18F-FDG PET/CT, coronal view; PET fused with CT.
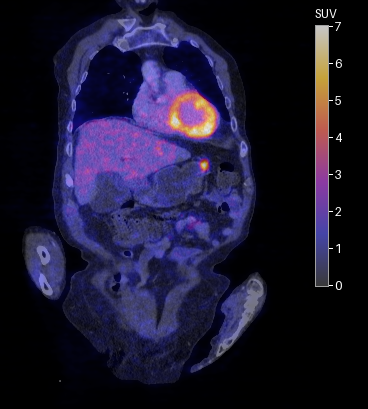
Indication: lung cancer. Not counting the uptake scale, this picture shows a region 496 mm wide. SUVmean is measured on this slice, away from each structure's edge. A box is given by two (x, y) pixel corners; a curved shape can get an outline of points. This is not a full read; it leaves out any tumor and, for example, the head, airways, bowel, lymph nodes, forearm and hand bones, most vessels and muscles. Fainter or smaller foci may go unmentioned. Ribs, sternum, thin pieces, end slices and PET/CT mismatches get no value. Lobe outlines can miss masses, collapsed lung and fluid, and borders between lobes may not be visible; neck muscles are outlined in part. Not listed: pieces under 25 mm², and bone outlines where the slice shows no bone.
The plane lies in the front part of the trunk.
| Structure | Location | Uptake |
|---|---|---|
| gallbladder | (90, 171)-(130, 212) | SUVmean about 0.9 |
| liver | (74, 119)-(189, 203) | SUVmean about 2.0 |
| right lower lobe | (73, 89)-(123, 128) | SUVmean about 0.6 |
| right middle lobe | outline (110, 80) (122, 80) (139, 84) (128, 104) (131, 117) (124, 115) (117, 104) (100, 90) (91, 88) (77, 95) (82, 88) (82, 83) (97, 84) | SUVmean about 0.5 |
| left upper lobe | outline (182, 42) (186, 42) (196, 48) (205, 57) (215, 78) (217, 88) (224, 99) (228, 120) (223, 118) (217, 106) (199, 92) (184, 73) (171, 68) (165, 62) (164, 49) (178, 48) | SUVmean about 0.6 |
| right upper lobe | (84, 46)-(142, 83) | SUVmean about 0.5 |
| stomach | (139, 161)-(205, 207) | SUVmean about 1.0 |
| myocardium | outline (187, 89) (203, 95) (217, 109) (219, 124) (210, 135) (205, 137) (187, 135) (178, 128) (173, 120) (171, 104) | SUVmean about 4.8 |
| right atrium | (129, 84)-(153, 122) | SUVmean about 1.7 |
| left ventricle | (183, 97)-(213, 131) | SUVmean about 3.6 |
| right ventricle | (145, 79)-(186, 133) | SUVmean about 2.3 |
| aorta | (142, 61)-(156, 90) | SUVmean about 1.5 |
| portal and splenic vein | (123, 153)-(130, 157) | - |
| pulmonary artery | (164, 70)-(181, 80) | SUVmean about 1.4 |
| right clavicle | (119, 19)-(134, 30) | - |
| sternum | (126, 23)-(166, 47) | - |
| right ribs | (90, 51)-(97, 58) and (81, 72)-(86, 81) and (76, 85)-(80, 93) and (72, 100)-(75, 110) and (68, 121)-(71, 130) and (67, 143)-(71, 155) and (66, 174)-(72, 185) | - |
| left ribs | (190, 41)-(197, 47) and (206, 56)-(211, 65) and (216, 77)-(222, 88) and (225, 97)-(229, 107) and (230, 117)-(236, 130) and (240, 141)-(246, 155) | - |